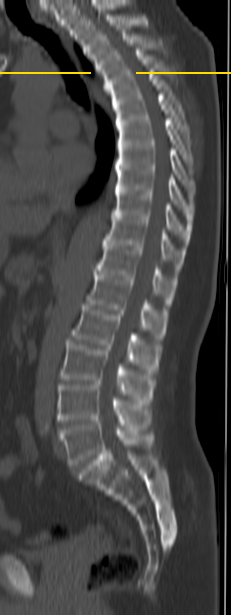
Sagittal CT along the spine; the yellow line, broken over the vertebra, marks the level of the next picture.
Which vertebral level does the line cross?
The line crosses the T4 vertebral body.
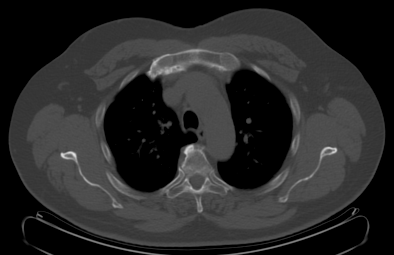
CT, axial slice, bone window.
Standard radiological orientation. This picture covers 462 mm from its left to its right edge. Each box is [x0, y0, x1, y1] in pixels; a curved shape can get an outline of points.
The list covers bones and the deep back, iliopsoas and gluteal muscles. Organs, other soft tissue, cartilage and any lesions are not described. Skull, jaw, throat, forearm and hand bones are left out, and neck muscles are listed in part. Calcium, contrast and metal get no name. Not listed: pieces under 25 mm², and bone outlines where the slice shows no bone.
Anatomy:
T4 vertebra: [182, 147, 210, 174] and [194, 194, 202, 212]
Part of T5: outline 187,175 190,175 188,182 195,190 202,186 205,180 203,175 206,175 212,184 226,192 221,195 210,191 194,194 184,191 172,198 168,197 167,193 180,185
Left 2nd rib: [252, 65, 268, 79]
Left 3rd rib: [290, 97, 299, 121]
Left 4th rib: [291, 134, 299, 154]
Left 5th rib: [263, 169, 288, 193] and [210, 171, 232, 189]
Right 2nd rib: [120, 71, 137, 87]
Right 3rd rib: [95, 105, 104, 126]
Right 4th rib: [101, 143, 110, 162]
Right 5th rib: outline 107,173 110,173 121,184 127,187 132,195 142,198 134,198 116,189 109,180 and [161, 168, 183, 194]
Sternum: [169, 48, 222, 71]
Left scapula: outline 327,146 336,148 336,152 324,156 313,175 297,183 290,190 287,198 281,201 280,198 287,193 291,186 314,171 318,165 321,150
Right scapula: outline 67,151 73,151 76,154 82,174 90,182 106,190 121,207 115,207 110,196 100,187 89,184 81,176 74,161 61,157 60,154
Left deep back muscles: [203, 194, 231, 212]
Right deep back muscles: [165, 193, 194, 216]